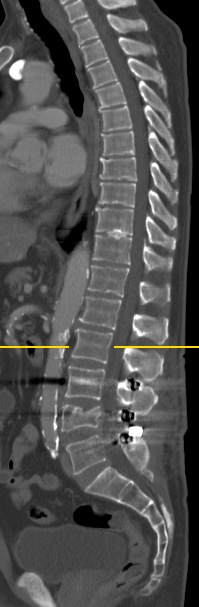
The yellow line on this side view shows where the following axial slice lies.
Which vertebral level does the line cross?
Level: L2.
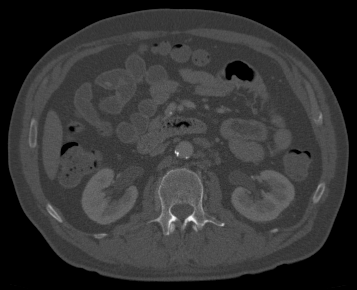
Axial CT, bone window.
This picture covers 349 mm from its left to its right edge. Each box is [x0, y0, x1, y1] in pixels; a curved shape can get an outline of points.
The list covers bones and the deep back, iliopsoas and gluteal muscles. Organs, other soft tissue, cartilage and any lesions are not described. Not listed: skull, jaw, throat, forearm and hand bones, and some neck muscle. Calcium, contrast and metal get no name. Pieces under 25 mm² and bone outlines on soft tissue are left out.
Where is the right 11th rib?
At [46, 205, 61, 221].
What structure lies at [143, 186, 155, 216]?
Right psoas.
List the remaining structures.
Right 12th rib: [94, 234, 107, 238]
Part of L1: [170, 223, 175, 232]
L2 vertebra: [156, 168, 222, 235]
Left deep back muscles: [190, 226, 262, 264]
Left 11th rib: [313, 183, 324, 202]
Right deep back muscles: [93, 228, 178, 265]
Right 10th rib: [29, 120, 36, 147]
Left 10th rib: [314, 115, 321, 124]
Left psoas: [206, 176, 221, 210]